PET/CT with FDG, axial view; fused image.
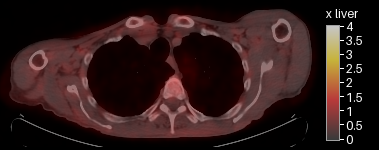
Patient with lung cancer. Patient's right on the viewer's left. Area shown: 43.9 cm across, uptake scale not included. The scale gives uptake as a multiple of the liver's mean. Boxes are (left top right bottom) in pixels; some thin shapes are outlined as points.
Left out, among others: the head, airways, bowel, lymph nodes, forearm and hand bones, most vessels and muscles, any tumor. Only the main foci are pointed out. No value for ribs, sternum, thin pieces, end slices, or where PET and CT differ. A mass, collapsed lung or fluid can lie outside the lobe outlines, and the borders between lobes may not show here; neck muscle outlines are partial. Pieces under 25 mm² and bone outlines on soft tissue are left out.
Thoracic level.
| Structure | Location | Uptake |
|---|---|---|
| left lower lobe | (190 89 242 115) | mean uptake 0.2 times the liver's |
| left upper lobe | (175 34 243 100) | mean uptake 0.2 times the liver's |
| right upper lobe | (88 37 173 115) | mean uptake 0.2 times the liver's |
| left deep back muscles | (176 115 192 128) | mean uptake 0.4 times the liver's |
| right deep back muscles | (149 115 168 129) | mean uptake 0.4 times the liver's |
| left clavicle | (174 17 194 27) | - |
| right clavicle | (125 17 143 27) | - |
| left humerus | (272 19 291 41) | mean uptake 0.3 times the liver's |
| right humerus | (29 50 47 69) | mean uptake 0.5 times the liver's |
| left scapula | outline 270,60 272,62 271,66 262,75 260,91 257,98 243,114 234,121 234,118 256,97 260,85 262,63 | - |
| right scapula | outline 69,85 74,85 76,87 81,104 87,114 101,124 109,125 109,128 93,121 85,114 77,95 67,89 | - |
| vertebrae (parts of two levels) | (163 78 184 99) and (160 104 167 109) and (178 106 185 110) and (160 108 176 132) and (149 112 158 120) and (187 115 196 122) | mean uptake 0.9 times the liver's |
| right ribs | (106 37 120 43) and (85 54 91 64) and (83 78 87 88) and outline 159,95 162,96 162,99 144,117 119,122 106,117 106,113 130,118 137,116 154,104 and (89 97 95 106) | - |
| left ribs | (201 29 217 36) and (232 43 241 52) and (242 61 247 71) and (244 80 249 90) and (186 102 212 120) and (222 104 240 118) | - |